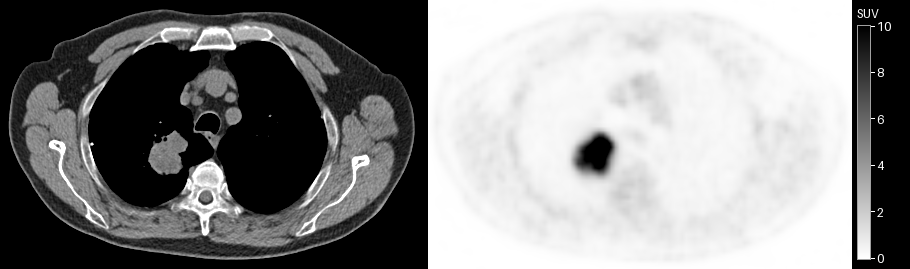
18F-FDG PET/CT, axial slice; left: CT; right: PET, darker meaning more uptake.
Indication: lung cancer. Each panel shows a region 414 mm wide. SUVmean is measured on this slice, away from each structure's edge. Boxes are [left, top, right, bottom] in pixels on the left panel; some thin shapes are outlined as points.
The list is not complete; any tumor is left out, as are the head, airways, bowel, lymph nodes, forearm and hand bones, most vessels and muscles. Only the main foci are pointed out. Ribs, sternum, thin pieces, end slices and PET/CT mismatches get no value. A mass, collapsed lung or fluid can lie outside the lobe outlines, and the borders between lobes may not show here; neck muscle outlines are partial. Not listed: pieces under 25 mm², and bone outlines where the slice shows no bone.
Thoracic level.
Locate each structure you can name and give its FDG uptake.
| Structure | Location | Uptake |
|---|---|---|
| left lower lobe | [223, 162, 305, 213] | SUVmean 0.4 |
| left upper lobe | [218, 42, 325, 187] | SUVmean 0.4 |
| right upper lobe | [89, 43, 213, 205] | SUVmean 0.4 |
| left deep back muscles | [211, 214, 242, 236] | SUVmean 0.9 |
| right deep back muscles | [164, 211, 197, 231] | SUVmean 0.9 |
| left scapula | outline 362,155 368,157 368,163 357,169 355,181 349,191 341,200 319,214 312,231 299,234 306,222 336,201 349,187 353,178 352,159 | - |
| right scapula | outline 52,140 60,141 65,146 61,167 73,189 102,217 106,226 86,216 87,209 85,204 74,193 59,170 60,156 55,149 50,147 49,143 | - |
| sternum | [192, 27, 234, 50] | - |
| vertebrae (parts of two levels) | [194, 162, 222, 179] and [174, 177, 236, 218] and [200, 218, 208, 234] | SUVmean 1.4 |
| right ribs | [134, 34, 161, 51] and [83, 82, 105, 113] and outline 81,138 91,145 94,173 99,184 92,178 91,172 84,162 83,152 81,151 and [185, 181, 190, 190] | - |
| left ribs | [277, 43, 294, 62] and [323, 109, 337, 150] and outline 328,166 327,178 317,193 307,204 300,207 308,198 309,188 317,175 and [223, 184, 229, 197] | - |
There is a focus of increased uptake in the right lung field, in or next to the right upper lobe (peak above SUV 10, the top of the scale), at [145, 131, 187, 176].